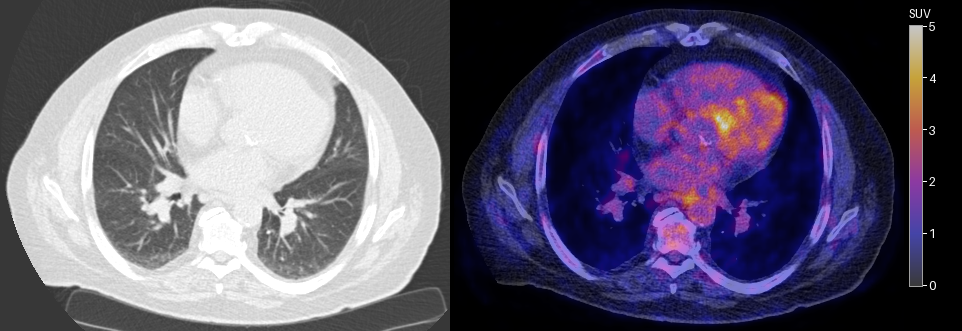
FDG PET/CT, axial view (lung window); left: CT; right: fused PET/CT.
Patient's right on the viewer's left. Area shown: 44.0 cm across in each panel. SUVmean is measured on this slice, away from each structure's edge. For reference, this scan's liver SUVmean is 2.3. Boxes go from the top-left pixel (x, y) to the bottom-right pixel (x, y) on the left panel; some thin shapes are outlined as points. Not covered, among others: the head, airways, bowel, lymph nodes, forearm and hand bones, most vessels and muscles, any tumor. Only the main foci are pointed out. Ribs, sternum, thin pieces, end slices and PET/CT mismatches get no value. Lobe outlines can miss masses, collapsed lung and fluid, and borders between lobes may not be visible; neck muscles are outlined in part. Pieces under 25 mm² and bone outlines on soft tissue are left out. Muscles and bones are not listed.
Chest.
Lower lobe of the left lung (257, 165) to (368, 279): mean SUV 0.7, well below the liver. The lower lobe of the right lung is at (92, 149) to (202, 269), mean SUV 0.5, well below the liver. Middle lobe of the right lung (94, 48) to (214, 179): mean SUV 0.5, well below the liver. Upper lobe of the left lung, outline (334, 77) (347, 86) (356, 103) (367, 143) (368, 164) (335, 168) (296, 187) (281, 188) (313, 168) (328, 144) (335, 119), mean SUV 0.5, well below the liver. The heart muscle is at (255, 93) to (330, 162), mean SUV 3.0, above the liver. Left atrium, (198, 146) to (273, 192), mean SUV 1.9, below the liver. The right atrium is at (178, 86) to (223, 145), mean SUV 1.6, below the liver. The left ventricle is at (252, 108) to (316, 148), mean SUV 2.0, similar to the liver. Right ventricle (218, 63) to (311, 113): mean SUV 1.9, below the liver. Aorta, (234, 197) to (262, 227) and (220, 120) to (245, 144), mean SUV 2.1, similar to the liver.